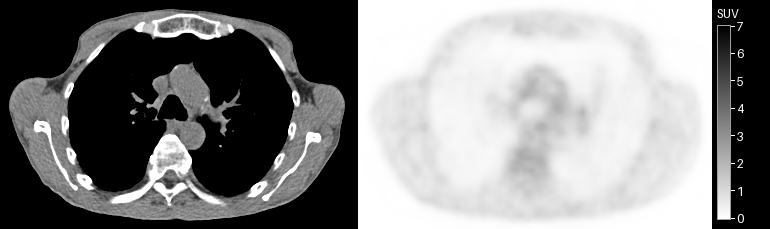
FDG PET/CT, axial slice; left: CT; right: PET, darker meaning more uptake.
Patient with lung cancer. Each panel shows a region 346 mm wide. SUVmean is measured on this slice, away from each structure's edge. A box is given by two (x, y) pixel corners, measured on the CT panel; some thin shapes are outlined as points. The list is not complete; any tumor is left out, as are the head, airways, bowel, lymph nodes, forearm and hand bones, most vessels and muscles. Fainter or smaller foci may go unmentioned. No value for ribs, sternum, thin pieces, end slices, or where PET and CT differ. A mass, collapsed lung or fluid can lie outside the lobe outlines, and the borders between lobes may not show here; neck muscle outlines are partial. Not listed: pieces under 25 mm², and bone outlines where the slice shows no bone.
Chest.
[{"structure": "left lower lobe", "location": "(191, 119)-(288, 194)", "uptake": "SUVmean 0.4"}, {"structure": "right lower lobe", "location": "(78, 123)-(164, 190)", "uptake": "SUVmean 0.3"}, {"structure": "left upper lobe", "location": "(212, 36)-(291, 137)", "uptake": "SUVmean 0.4"}, {"structure": "right upper lobe", "location": "(68, 40)-(160, 154)", "uptake": "SUVmean 0.3"}, {"structure": "aorta", "location": "(171, 68)-(206, 104) and (180, 121)-(205, 149)", "uptake": "SUVmean 1.4"}, {"structure": "left deep back muscles", "location": "(175, 193)-(200, 211)", "uptake": "SUVmean 0.8"}, {"structure": "right deep back muscles", "location": "(138, 192)-(163, 209)", "uptake": "SUVmean 0.8"}, {"structure": "left scapula", "location": "outline (308, 132) (318, 133) (320, 139) (308, 144) (305, 154) (295, 169) (282, 180) (266, 200) (263, 199) (262, 196) (274, 189) (280, 178) (300, 158)"}, {"structure": "right scapula", "location": "outline (38, 120) (49, 124) (54, 151) (69, 179) (77, 186) (76, 189) (72, 187) (56, 162) (47, 134) (35, 130) (34, 124)"}, {"structure": "sternum", "location": "(153, 14)-(219, 38)"}, {"structure": "vertebrae (parts of two levels)", "location": "(158, 135)-(182, 144) and (151, 144)-(190, 178) and (154, 184)-(186, 201)", "uptake": "SUVmean 2.0"}, {"structure": "right ribs", "location": "(87, 45)-(103, 63) and (64, 84)-(73, 97) and (63, 116)-(68, 134) and (67, 148)-(76, 163) and (78, 175)-(93, 189) and (117, 184)-(148, 201)"}, {"structure": "left ribs", "location": "(269, 50)-(283, 71) and (292, 92)-(299, 106) and (288, 124)-(294, 138) and (274, 153)-(283, 169) and (247, 182)-(265, 195) and (191, 186)-(216, 201)"}]